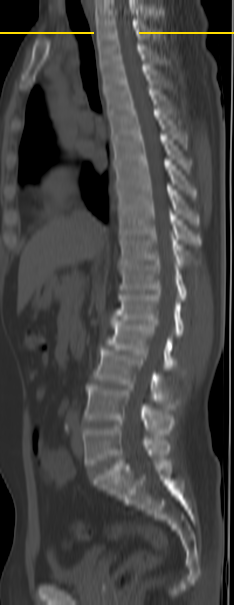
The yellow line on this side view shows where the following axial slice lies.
The line crosses the T2 vertebral body.
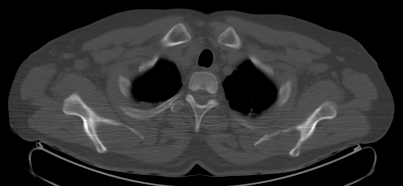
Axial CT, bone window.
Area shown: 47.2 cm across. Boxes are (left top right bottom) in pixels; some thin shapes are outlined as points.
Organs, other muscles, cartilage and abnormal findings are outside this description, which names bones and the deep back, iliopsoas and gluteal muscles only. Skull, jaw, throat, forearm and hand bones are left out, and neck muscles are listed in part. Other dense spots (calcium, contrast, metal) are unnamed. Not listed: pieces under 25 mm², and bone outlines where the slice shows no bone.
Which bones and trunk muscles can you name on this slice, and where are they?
[{"structure": "T2", "location": "(188 72 217 93) and outline 186,98 193,99 200,105 204,105 210,100 217,103 203,114 197,131 195,130 195,114"}, {"structure": "part of T3", "location": "(170 101 182 111) and (187 95 192 98)"}, {"structure": "left rib 1", "location": "(251 56 271 75)"}, {"structure": "left rib 2", "location": "(277 81 289 106)"}, {"structure": "left rib 3", "location": "(238 119 256 128)"}, {"structure": "right rib 1", "location": "(139 56 156 71)"}, {"structure": "right rib 2", "location": "(119 76 129 96)"}, {"structure": "right rib 3", "location": "outline 177,95 179,96 168,107 146,118 134,117 123,108 149,110"}, {"structure": "left clavicle", "location": "(218 27 241 48)"}, {"structure": "right clavicle", "location": "(160 24 189 47)"}, {"structure": "left scapula", "location": "outline 326,100 332,101 336,106 335,116 322,119 315,125 312,135 303,143 297,155 289,153 298,139 295,129 279,132 256,144 267,133 300,123"}, {"structure": "right scapula", "location": "outline 74,93 104,118 116,120 135,131 122,125 99,125 97,134 106,149 99,152 86,135 82,119 63,111 65,99"}, {"structure": "left paraspinal muscles", "location": "(203 110 228 135)"}, {"structure": "right paraspinal muscles", "location": "(166 106 193 134)"}]